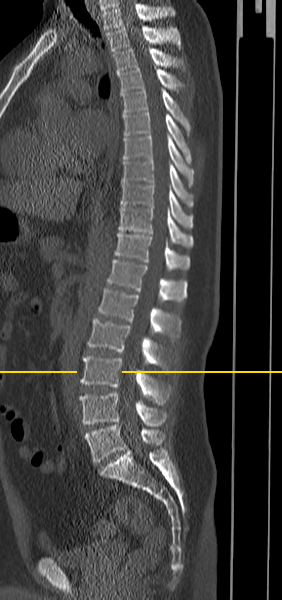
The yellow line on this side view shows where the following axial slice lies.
Level: L3.
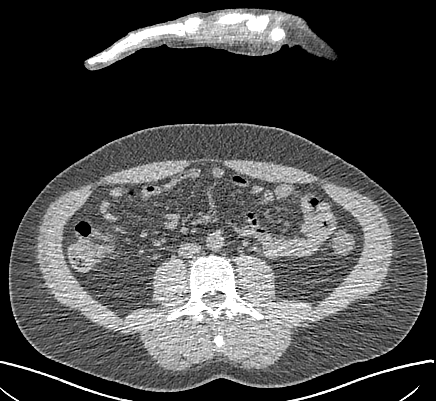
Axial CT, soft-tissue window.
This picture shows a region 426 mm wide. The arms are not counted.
Cross-sectional areas at the third lumbar vertebra:
Visceral fat: 214 cm², mean density -88 HU
Subcutaneous fat: 305 cm²
Skeletal muscle: 201 cm², mean density 47 HU